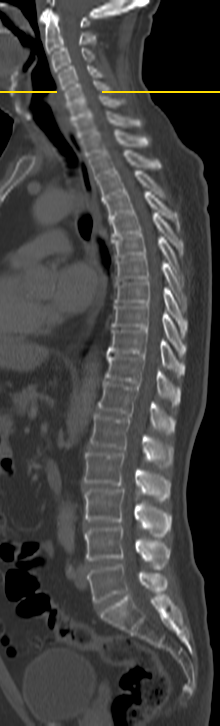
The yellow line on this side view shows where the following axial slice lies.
The slice is at C5.
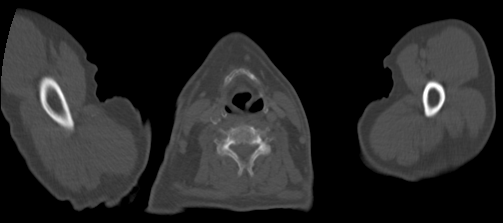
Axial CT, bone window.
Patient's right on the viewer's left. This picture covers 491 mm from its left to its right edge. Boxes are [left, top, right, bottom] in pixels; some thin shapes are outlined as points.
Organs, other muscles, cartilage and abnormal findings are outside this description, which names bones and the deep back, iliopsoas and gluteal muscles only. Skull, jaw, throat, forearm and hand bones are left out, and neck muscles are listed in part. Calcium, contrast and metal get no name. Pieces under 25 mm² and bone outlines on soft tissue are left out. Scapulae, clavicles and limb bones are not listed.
C5 vertebra: [214, 125, 273, 175]. Left deep back muscles (part): [257, 160, 270, 179].